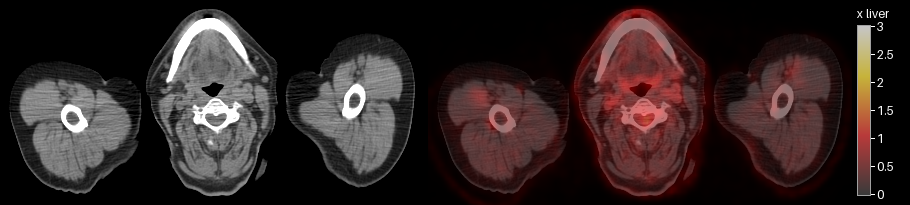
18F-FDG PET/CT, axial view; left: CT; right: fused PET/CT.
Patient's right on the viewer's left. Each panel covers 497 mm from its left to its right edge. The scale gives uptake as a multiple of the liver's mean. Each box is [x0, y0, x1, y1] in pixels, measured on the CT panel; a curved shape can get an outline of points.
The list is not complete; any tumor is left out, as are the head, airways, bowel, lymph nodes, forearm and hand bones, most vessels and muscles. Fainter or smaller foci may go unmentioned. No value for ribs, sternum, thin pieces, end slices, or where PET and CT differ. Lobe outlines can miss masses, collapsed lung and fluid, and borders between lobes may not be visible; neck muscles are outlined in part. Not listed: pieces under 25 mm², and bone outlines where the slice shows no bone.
Level of the upper cervical spine.
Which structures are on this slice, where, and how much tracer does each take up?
On this slice:
- Left humerus: [343, 85, 364, 118]; mean uptake 0.3 times the liver's
- Right humerus: [62, 105, 86, 133]; mean uptake 0.4 times the liver's
- Cervical vertebra: [192, 99, 241, 133]; mean uptake 0.8 times the liver's